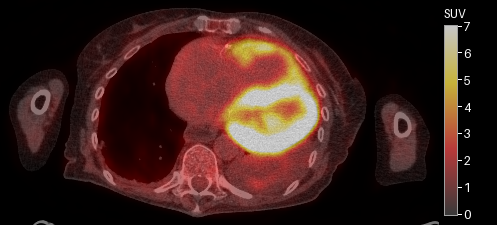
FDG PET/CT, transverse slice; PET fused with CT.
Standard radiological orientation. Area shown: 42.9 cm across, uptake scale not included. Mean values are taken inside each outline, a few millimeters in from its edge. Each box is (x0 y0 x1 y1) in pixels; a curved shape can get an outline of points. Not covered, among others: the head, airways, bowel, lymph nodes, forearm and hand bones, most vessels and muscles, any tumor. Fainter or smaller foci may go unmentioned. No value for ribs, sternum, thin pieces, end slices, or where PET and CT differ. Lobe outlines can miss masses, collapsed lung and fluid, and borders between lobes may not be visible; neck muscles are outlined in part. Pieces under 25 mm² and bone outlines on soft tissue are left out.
Thoracic level.
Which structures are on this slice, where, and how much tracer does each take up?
Structures:
- Right lower lobe: (98 100 184 179); SUVmean 0.5
- Right middle lobe: (103 33 197 113); SUVmean 0.6
- Myocardium: outline 294,73 299,75 306,94 316,107 308,131 293,143 281,146 267,142 248,143 235,135 232,124 245,134 276,140 285,139 300,127 306,110 303,94 294,84 and outline 275,73 288,77 290,81 283,81 279,87 242,97 235,102 231,100 238,90; SUVmean 5.4
- Left atrium: (207 110 220 118)
- Right atrium: (167 42 227 116); SUVmean 1.7
- Left ventricle: (230 81 303 139); SUVmean 5.3
- Right ventricle: (219 41 295 95); SUVmean 2.8
- Aorta: (213 134 237 159); SUVmean 1.6
- Left deep back muscles: (202 197 240 210)
- Right deep back muscles: (158 193 192 209)
- Left humerus: (394 112 411 137); SUVmean 0.5
- Right humerus: (31 89 49 114); SUVmean 0.5
- Sternum: (202 16 237 32)
- Vertebra: (173 145 226 200); SUVmean 1.9
- Right ribs: (124 47 138 58) and (105 68 117 78) and (95 87 103 98) and (91 108 98 119) and (91 133 97 149) and (104 171 115 184) and (155 172 180 192)
- Left ribs: (296 54 309 70) and (316 84 324 96) and (321 107 328 119) and (318 128 323 141) and (308 151 315 166) and (219 176 251 198) and (284 181 297 195)
Focal uptake in the chest, left of the midline, at (247 154 278 160): peak SUV 4.7 in this picture.